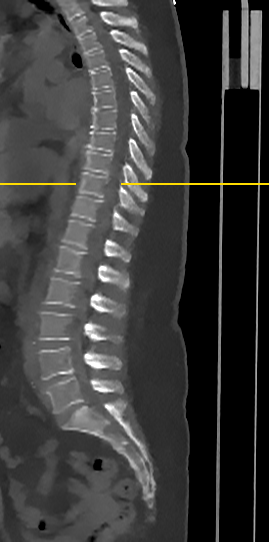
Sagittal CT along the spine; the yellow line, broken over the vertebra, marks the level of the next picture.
Level: T10.
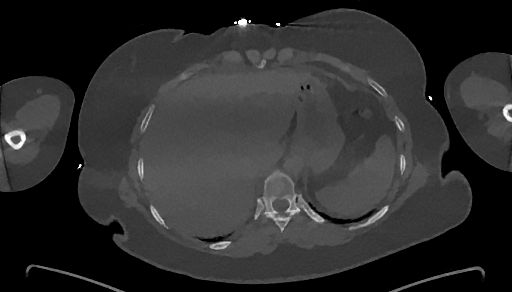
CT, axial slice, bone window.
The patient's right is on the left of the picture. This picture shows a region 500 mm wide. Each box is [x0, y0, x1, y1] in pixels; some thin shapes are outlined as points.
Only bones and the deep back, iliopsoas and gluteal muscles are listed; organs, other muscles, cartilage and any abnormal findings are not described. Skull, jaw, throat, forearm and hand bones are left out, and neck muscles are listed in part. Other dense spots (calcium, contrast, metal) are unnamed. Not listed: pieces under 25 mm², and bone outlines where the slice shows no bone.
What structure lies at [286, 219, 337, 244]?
Left deep back muscles.
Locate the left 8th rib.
At [400, 154, 405, 173].
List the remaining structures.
Sternum: [257, 60, 267, 67]
Right 6th rib: [141, 105, 154, 132]
Part of T9: [276, 219, 287, 231]
Right 8th rib: [151, 205, 168, 229]
T10 vertebra: [264, 172, 301, 215]
Right humerus: [3, 129, 25, 149]
Left 10th rib: [298, 196, 324, 222]
Left humerus: [504, 103, 511, 122]
Left 7th rib: [394, 116, 404, 130]
Left 9th rib: [349, 205, 387, 229]
Right 7th rib: [138, 159, 143, 181]
Right 5th rib: [180, 71, 187, 78]
Right 9th rib: [209, 241, 230, 249]
Right deep back muscles: [235, 222, 277, 253]
Left 6th rib: [368, 79, 387, 96]
Right 10th rib: [254, 199, 263, 219]